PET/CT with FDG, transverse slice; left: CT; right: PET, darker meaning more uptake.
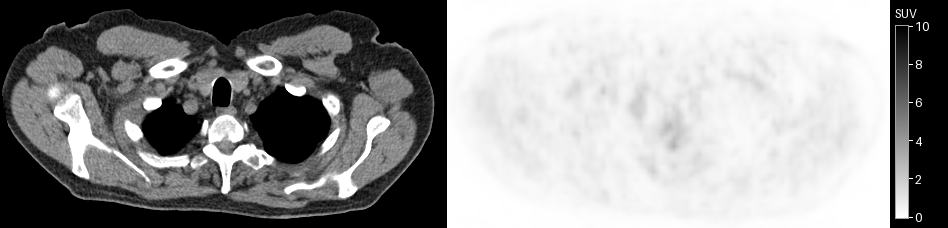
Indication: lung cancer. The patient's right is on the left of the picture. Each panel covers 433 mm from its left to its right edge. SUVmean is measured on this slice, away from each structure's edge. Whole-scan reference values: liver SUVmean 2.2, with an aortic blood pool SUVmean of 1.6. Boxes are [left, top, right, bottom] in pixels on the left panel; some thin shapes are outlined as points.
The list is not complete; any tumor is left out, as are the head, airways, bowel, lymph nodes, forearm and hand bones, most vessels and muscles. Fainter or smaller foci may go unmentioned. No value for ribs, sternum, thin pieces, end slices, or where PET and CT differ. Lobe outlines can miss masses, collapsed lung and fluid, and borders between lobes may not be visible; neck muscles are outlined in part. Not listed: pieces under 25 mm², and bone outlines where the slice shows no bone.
Level of the thoracic inlet.
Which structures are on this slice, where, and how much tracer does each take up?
Left upper lobe, [252, 89, 328, 161], SUVmean 0.4, well below the liver. Right upper lobe [144, 103, 197, 153]: SUVmean 0.5, well below the liver. Left thyroid lobe, [221, 69, 247, 91], SUVmean 0.9, below the liver. The right thyroid lobe is at [197, 69, 220, 95], SUVmean 0.7, well below the liver. Left deep back muscles [232, 163, 263, 188]: SUVmean 0.8. Right deep back muscles, [188, 162, 219, 187], SUVmean 0.9. Left clavicle [247, 55, 282, 74]: SUVmean 0.6. The right clavicle is at [150, 59, 187, 78], SUVmean 0.7. The right humerus is at [47, 84, 64, 103]. The left scapula is at outline 378,115 389,123 372,139 367,156 352,172 351,180 356,188 351,194 340,196 334,180 330,185 325,180 322,188 319,183 316,188 313,186 312,192 305,188 286,191 287,187 298,182 311,186 314,179 317,181 321,174 330,171 333,164 338,170 348,169 365,149 368,122, SUVmean 0.8. Right scapula outline 67,94 78,96 93,134 135,165 149,182 148,187 143,187 130,170 104,154 102,149 92,146 83,156 88,177 73,171 68,142 70,127 54,113 55,105: SUVmean 0.8. Vertebrae (parts of two levels), [209, 116, 242, 142] and outline 209,145 224,156 247,151 242,158 231,163 228,190 225,193 221,192 223,174 220,165 216,159 203,152 204,146 and [235, 146, 245, 152] and [243, 154, 262, 168] and [191, 157, 205, 165], SUVmean 1.8. Right ribs: [145, 99, 160, 110] and [126, 122, 143, 139] and [202, 122, 206, 133] and [140, 153, 187, 166]. The left ribs are at [286, 85, 304, 96] and [324, 96, 337, 116] and [322, 130, 338, 150] and [250, 146, 273, 163].